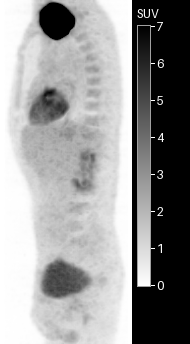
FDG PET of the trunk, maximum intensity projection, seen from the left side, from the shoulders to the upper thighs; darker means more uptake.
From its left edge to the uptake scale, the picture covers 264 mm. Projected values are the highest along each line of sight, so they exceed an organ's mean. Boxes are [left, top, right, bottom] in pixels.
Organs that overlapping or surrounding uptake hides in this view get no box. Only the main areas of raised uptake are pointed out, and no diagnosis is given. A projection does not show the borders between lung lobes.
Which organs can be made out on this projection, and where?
| Structure | Location | Uptake |
|---|---|---|
| heart | [22, 74, 76, 129] | peak SUV 6.8 in this picture |
| urinary bladder | [39, 260, 92, 300] | peak SUV 5.3 in this picture |
| kidney region | [64, 139, 102, 197] | peak SUV 4.6 in this picture |
Increased uptake at the levels from the lower neck down to the chest covers [36, 0, 82, 42] (peak over SUV 7, where the scale ends).